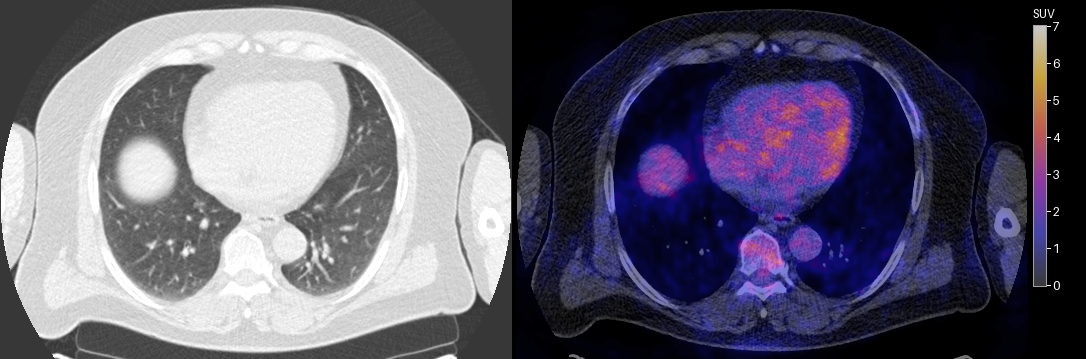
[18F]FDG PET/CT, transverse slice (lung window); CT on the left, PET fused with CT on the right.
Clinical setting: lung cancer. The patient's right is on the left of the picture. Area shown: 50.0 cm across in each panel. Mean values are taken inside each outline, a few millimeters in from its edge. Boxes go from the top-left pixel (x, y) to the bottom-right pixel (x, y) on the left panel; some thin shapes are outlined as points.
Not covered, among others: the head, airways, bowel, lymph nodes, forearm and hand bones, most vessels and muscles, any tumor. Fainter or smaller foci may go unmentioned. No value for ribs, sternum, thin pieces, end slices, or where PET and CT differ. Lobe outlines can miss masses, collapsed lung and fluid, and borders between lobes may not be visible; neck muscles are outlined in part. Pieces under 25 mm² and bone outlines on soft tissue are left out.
Lower chest and upper abdomen.
[{"structure": "liver", "location": "(124, 146) to (168, 190)"}, {"structure": "lower lobe of the left lung", "location": "(281, 153) to (397, 295)", "uptake": "mean SUV 0.7"}, {"structure": "lower lobe of the right lung", "location": "(98, 165) to (240, 301)", "uptake": "mean SUV 0.7"}, {"structure": "middle lobe of the right lung", "location": "(100, 63) to (213, 173)", "uptake": "mean SUV 0.5"}, {"structure": "upper lobe of the left lung", "location": "(328, 63) to (396, 175)", "uptake": "mean SUV 0.6"}, {"structure": "heart muscle", "location": "outline (308, 82) (317, 83) (330, 92) (336, 102) (337, 127) (330, 158) (322, 172) (310, 184) (297, 188) (294, 183) (311, 167) (328, 127) (328, 103) (322, 96) (306, 91) (295, 98) (283, 112) (276, 132) (260, 149) (259, 159) (252, 148) (275, 103) (301, 83)", "uptake": "mean SUV 3.1"}, {"structure": "left atrium", "location": "(234, 162) to (293, 205)", "uptake": "mean SUV 2.0"}, {"structure": "right atrium", "location": "(186, 128) to (253, 192)", "uptake": "mean SUV 2.4"}, {"structure": "left ventricle", "location": "(260, 92) to (328, 182)", "uptake": "mean SUV 2.5"}, {"structure": "right ventricle", "location": "(208, 82) to (300, 150)", "uptake": "mean SUV 2.2"}, {"structure": "aorta", "location": "(272, 226) to (305, 261)", "uptake": "mean SUV 2.0"}, {"structure": "left paraspinal muscles", "location": "(254, 296) to (305, 327)", "uptake": "mean SUV 0.7"}, {"structure": "right paraspinal muscles", "location": "(188, 296) to (240, 325)", "uptake": "mean SUV 0.7"}, {"structure": "left humerus", "location": "(478, 208) to (503, 237)", "uptake": "mean SUV 0.9"}, {"structure": "vertebrae (parts of two levels)", "location": "(224, 231) to (267, 275) and (218, 282) to (270, 299) and (244, 308) to (250, 316)", "uptake": "mean SUV 2.5"}, {"structure": "right ribs", "location": "outline (131, 77) (136, 78) (133, 84) (123, 91) (110, 113) (101, 116) (104, 105) (112, 92) and (89, 165) to (97, 212) and outline (106, 253) (110, 254) (123, 276) (141, 294) (162, 307) (157, 309) (127, 292) (107, 265) (104, 258)"}, {"structure": "left ribs", "location": "outline (363, 65) (383, 79) (396, 103) (404, 129) (400, 136) (395, 132) (380, 92) (361, 68) and (397, 171) to (407, 213) and outline (385, 243) (387, 248) (382, 261) (370, 279) (353, 295) (334, 302) (347, 296) (354, 289) and (265, 275) to (275, 283)"}]